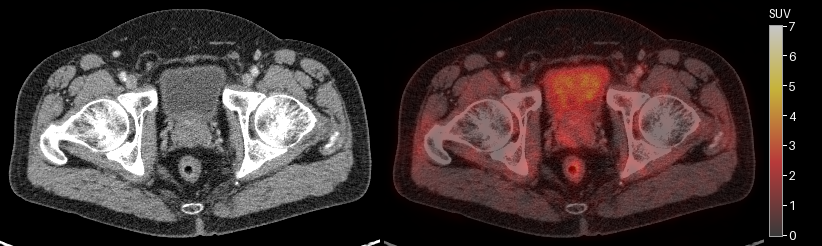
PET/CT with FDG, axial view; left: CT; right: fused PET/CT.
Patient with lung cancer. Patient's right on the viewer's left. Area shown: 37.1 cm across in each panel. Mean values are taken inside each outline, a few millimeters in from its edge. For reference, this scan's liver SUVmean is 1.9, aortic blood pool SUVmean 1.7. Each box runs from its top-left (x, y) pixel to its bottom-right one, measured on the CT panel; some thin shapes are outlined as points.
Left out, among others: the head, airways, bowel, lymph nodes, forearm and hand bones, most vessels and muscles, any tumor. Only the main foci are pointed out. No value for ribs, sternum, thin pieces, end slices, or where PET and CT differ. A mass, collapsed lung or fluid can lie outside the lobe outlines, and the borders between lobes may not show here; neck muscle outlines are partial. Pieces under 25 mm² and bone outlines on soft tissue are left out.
Pelvic level.
Urinary bladder (159, 66) to (225, 120): peak SUV 3.9 in this picture. The left external iliac or femoral artery is at (251, 67) to (258, 75). Right external iliac or femoral artery: (119, 72) to (126, 80). Left external iliac or femoral vein: (242, 73) to (253, 84). Right external iliac or femoral vein: (125, 75) to (136, 88). The left gluteus maximus is at (217, 152) to (350, 215), SUVmean 0.6. Right gluteus maximus, (31, 161) to (170, 220), SUVmean 0.6. Left iliopsoas (262, 65) to (295, 91): SUVmean 0.9. The right iliopsoas is at (85, 70) to (115, 91), SUVmean 1.0. The left acetabulum, superior pubic ramus and ischium are at outline (227, 89) (263, 93) (260, 106) (257, 104) (247, 118) (250, 132) (259, 141) (261, 138) (286, 149) (283, 154) (264, 161) (240, 178) (236, 177) (236, 172) (241, 169) (245, 157) (244, 136) (239, 116) (224, 103), SUVmean 1.1. Right acetabulum, superior pubic ramus and ischium (105, 90) to (156, 175): SUVmean 1.1. The coccyx or lowest sacrum is at (182, 204) to (203, 214). The left femur is at (254, 94) to (316, 148), SUVmean 0.5. The right femur is at (40, 99) to (128, 163), SUVmean 0.6.